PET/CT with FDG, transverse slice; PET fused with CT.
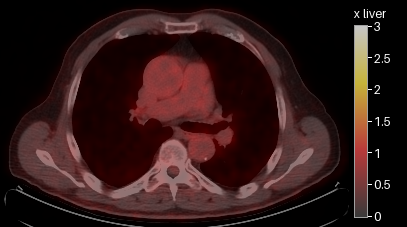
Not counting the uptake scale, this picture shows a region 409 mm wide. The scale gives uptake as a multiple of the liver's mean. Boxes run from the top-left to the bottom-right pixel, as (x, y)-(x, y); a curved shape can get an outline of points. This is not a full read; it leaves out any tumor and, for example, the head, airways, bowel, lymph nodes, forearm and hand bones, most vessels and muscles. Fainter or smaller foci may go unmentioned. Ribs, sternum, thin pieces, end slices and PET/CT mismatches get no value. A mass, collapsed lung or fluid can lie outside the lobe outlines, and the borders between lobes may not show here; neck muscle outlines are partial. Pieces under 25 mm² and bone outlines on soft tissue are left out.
Chest.
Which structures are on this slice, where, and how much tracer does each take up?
Left lower lobe (200, 140)-(266, 187): mean uptake 0.3 times the liver's. The right lower lobe is at (82, 127)-(171, 186), mean uptake 0.3 times the liver's. Left upper lobe (191, 33)-(277, 160): mean uptake 0.2 times the liver's. Right upper lobe (73, 35)-(177, 154): mean uptake 0.2 times the liver's. Aorta (144, 58)-(181, 95) and (189, 134)-(215, 160): mean uptake 0.6 times the liver's. Pulmonary artery, (143, 64)-(206, 119) and (222, 131)-(231, 141), mean uptake 0.7 times the liver's. Left deep back muscles, (178, 186)-(207, 205), mean uptake 0.3 times the liver's. The right deep back muscles are at (140, 186)-(169, 205), mean uptake 0.3 times the liver's. Left scapula: outline (307, 149) (311, 149) (312, 151) (306, 160) (294, 165) (279, 179) (264, 187) (270, 180) (276, 179) (284, 174) (299, 155). The right scapula is at outline (38, 150) (47, 152) (58, 168) (67, 172) (76, 181) (82, 183) (83, 186) (75, 183) (55, 167) (44, 163) (37, 154). Sternum at (165, 22)-(197, 33). The vertebrae (parts of two levels) are at outline (170, 141) (178, 142) (184, 148) (186, 156) (183, 168) (200, 185) (199, 189) (183, 181) (162, 182) (150, 191) (144, 188) (161, 171) (160, 149) (164, 143) and (170, 184)-(176, 195). The right ribs are at (68, 75)-(79, 108) and (67, 134)-(80, 160) and outline (157, 161) (159, 170) (151, 175) (140, 189) (123, 196) (114, 196) (116, 191) (131, 185) (145, 175) and (84, 173)-(100, 192). The left ribs are at (239, 39)-(261, 59) and (277, 95)-(285, 128) and (267, 149)-(281, 173) and outline (189, 160) (198, 172) (220, 189) (219, 193) (209, 190) (186, 168) (186, 163) and (239, 183)-(256, 197).